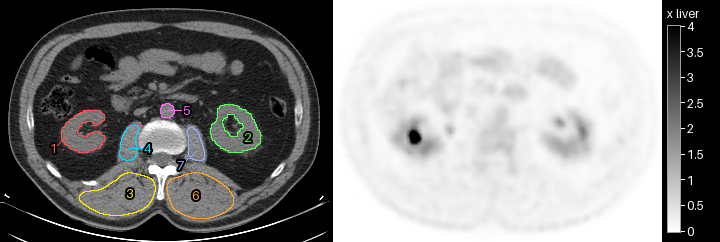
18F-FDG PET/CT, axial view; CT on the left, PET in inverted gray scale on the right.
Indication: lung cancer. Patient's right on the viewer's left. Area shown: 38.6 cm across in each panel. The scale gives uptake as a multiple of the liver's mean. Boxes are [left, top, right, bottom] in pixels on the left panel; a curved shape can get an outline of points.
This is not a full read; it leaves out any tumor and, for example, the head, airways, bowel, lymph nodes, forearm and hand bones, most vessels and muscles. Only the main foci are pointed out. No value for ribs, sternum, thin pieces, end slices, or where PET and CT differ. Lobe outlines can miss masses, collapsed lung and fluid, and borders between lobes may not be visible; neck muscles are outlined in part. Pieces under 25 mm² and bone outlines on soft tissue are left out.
Abdomen.
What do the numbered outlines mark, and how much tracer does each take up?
1: right kidney, mean uptake 1.4 times the liver's
2: left kidney, mean uptake 1.1 times the liver's
3: right deep back muscles, mean uptake 0.3 times the liver's
4: right psoas, mean uptake 0.3 times the liver's
5: aorta
6: left deep back muscles, mean uptake 0.2 times the liver's
7: left psoas, mean uptake 0.2 times the liver's
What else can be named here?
Pancreas: [133, 87, 140, 93] and [142, 90, 150, 95]
Inferior vena cava: [134, 108, 146, 114]
Vertebrae (parts of two levels): [144, 121, 178, 130] and outline 152,165 160,169 172,166 175,170 174,173 168,174 164,179 163,197 161,199 157,195 159,190 158,177 155,173 149,171 149,167
Right ribs: [27, 113, 32, 128] and [47, 164, 60, 177] and [83, 181, 96, 185]
Left rib: [271, 164, 283, 177]
Increased uptake in or close to the right kidney lies at [74, 127, 88, 144]; peak above 4 times the liver's mean, the top of the scale.